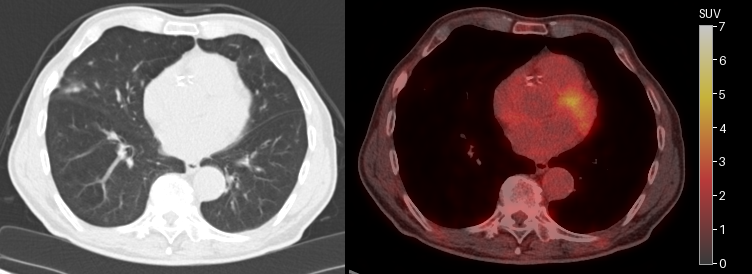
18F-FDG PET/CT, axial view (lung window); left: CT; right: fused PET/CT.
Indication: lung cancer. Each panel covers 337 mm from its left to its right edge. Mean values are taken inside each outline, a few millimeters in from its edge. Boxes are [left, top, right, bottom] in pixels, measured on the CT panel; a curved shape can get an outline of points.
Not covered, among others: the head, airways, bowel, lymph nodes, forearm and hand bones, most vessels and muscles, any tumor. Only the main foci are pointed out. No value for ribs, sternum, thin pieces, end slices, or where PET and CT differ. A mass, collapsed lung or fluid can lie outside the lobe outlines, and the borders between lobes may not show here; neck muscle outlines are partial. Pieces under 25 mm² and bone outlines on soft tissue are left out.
The slice passes through the chest.
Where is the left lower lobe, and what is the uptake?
At [200, 111, 307, 232]; SUVmean 0.4.
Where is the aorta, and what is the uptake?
At [194, 166, 224, 199] and [169, 93, 197, 112]; SUVmean 1.8.
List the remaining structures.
Left ventricle: [200, 103, 228, 129]
Right ventricle: [188, 54, 234, 95]; SUVmean 1.8
Right lower lobe: [45, 100, 185, 227]; SUVmean 0.4
Sternum: [164, 22, 198, 33]
Right middle lobe: [49, 26, 191, 132]; SUVmean 0.3
Right atrium: [142, 70, 171, 122]; SUVmean 1.8
Left atrium: [158, 117, 224, 158]; SUVmean 1.8
Left upper lobe: outline 229,34 244,34 261,43 268,59 290,80 302,106 302,110 282,113 263,122 241,141 235,140 251,118 251,94 238,75 234,61 219,53 206,52 197,42 197,39 214,39; SUVmean 0.3
Left deep back muscles: [175, 236, 222, 253]; SUVmean 1.0
Vertebrae (parts of two levels): [152, 176, 201, 241] and [151, 223, 187, 241]
Left ribs: [266, 49, 284, 70] and [299, 90, 310, 112] and [308, 126, 314, 150] and [299, 162, 308, 184] and [274, 196, 294, 226] and outline 194,207 197,214 216,230 247,238 228,241 205,237 203,229 190,217
Right upper lobe: outline 146,31 155,34 167,34 168,36 191,36 194,44 191,47 190,45 165,41 164,39 155,38
Right deep back muscles: [128, 234, 164, 252]; SUVmean 0.9
Right ribs: [74, 43, 84, 56] and [43, 73, 57, 95] and [38, 111, 45, 135] and [41, 151, 48, 175] and [55, 196, 82, 230] and [121, 207, 151, 231]
Myocardium: [208, 88, 250, 138]; SUVmean 3.2